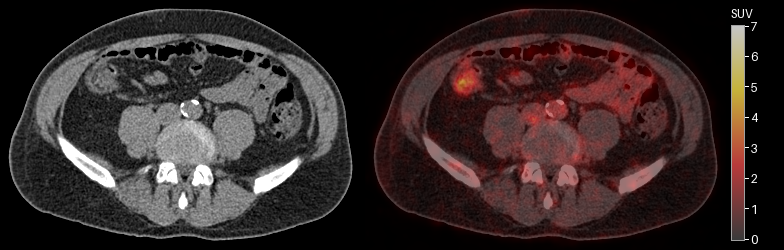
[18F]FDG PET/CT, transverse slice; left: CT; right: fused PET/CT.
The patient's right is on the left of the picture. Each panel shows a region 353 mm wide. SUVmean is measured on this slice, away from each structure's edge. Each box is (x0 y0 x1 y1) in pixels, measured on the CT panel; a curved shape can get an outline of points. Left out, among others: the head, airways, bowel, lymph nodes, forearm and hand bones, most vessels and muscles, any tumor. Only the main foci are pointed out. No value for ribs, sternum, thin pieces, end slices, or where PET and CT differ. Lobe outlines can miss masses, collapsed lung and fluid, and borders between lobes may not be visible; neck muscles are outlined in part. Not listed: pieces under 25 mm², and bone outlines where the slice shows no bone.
Lower abdomen, at the iliac crests.
| Structure | Location | Uptake |
|---|---|---|
| left common iliac artery | (193 107 201 118) | - |
| right common iliac artery | (180 102 192 115) | - |
| inferior vena cava | (159 103 179 121) | SUVmean 1.4 |
| left deep back muscles | (191 184 250 224) | SUVmean 0.6 |
| right deep back muscles | (119 179 176 221) | SUVmean 0.6 |
| left psoas | (214 111 253 156) | SUVmean 0.7 |
| right psoas | (120 107 158 155) | SUVmean 0.7 |
| left ilium | outline 297,156 298,166 281,183 264,192 254,192 257,177 286,165 | SUVmean 1.1 |
| right ilium | outline 57,134 105,168 115,186 103,186 86,175 65,155 | SUVmean 1.0 |
| vertebrae (parts of two levels) | (157 162 173 181) and (139 165 150 172) and (196 165 212 184) and (166 170 176 183) and (193 171 202 184) and (179 194 187 207) | - |